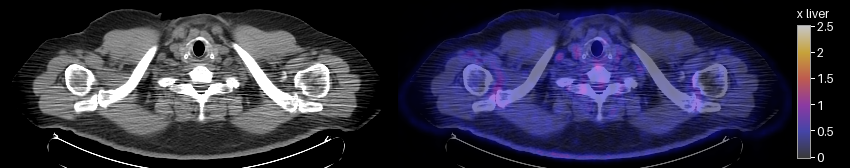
PET/CT with FDG, transverse slice; left: CT; right: fused PET/CT.
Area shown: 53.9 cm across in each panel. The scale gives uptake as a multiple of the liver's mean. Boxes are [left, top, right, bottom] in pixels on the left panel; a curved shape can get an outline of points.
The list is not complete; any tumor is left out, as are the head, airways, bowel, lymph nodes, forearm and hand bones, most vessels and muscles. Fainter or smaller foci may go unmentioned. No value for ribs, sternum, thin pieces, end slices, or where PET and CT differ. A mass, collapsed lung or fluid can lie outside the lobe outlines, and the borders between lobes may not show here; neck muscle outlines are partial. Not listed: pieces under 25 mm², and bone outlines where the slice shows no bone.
The slice passes through the thoracic inlet.
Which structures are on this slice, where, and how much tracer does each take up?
Anatomy and uptake:
Left thyroid lobe: [214, 49, 217, 54]
Right thyroid lobe: [180, 47, 183, 53]
Left deep back muscles: [206, 97, 225, 118]; mean uptake 0.5 times the liver's
Right deep back muscles: [173, 96, 195, 117]; mean uptake 0.5 times the liver's
Left clavicle: outline 236,46 252,59 276,88 288,94 296,94 297,107 294,110 285,108 263,89; mean uptake 0.4 times the liver's
Right clavicle: outline 151,49 154,49 153,53 135,85 122,97 104,106 99,104 98,93 101,90 115,90 126,84; mean uptake 0.5 times the liver's
Left humerus: [295, 64, 329, 99]; mean uptake 0.2 times the liver's
Right humerus: [65, 64, 93, 96]; mean uptake 0.4 times the liver's
Left scapula: [297, 93, 321, 111]; mean uptake 0.4 times the liver's
Right scapula: [75, 90, 97, 111]; mean uptake 0.5 times the liver's
Vertebrae (parts of two levels): [188, 66, 212, 81] and outline 216,83 226,83 232,90 208,95 202,103 201,117 201,104 197,98 170,89 173,84 189,84 197,94 202,95; mean uptake 0.6 times the liver's
Right rib: [159, 78, 175, 86]
Left rib: [226, 78, 238, 87]